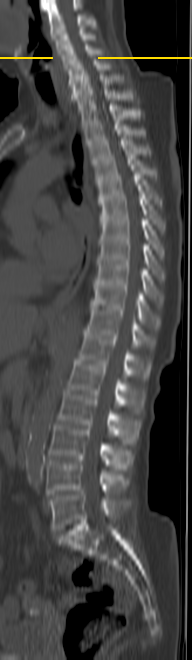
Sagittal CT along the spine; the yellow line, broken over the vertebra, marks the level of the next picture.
Level: C4.
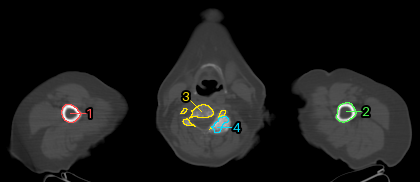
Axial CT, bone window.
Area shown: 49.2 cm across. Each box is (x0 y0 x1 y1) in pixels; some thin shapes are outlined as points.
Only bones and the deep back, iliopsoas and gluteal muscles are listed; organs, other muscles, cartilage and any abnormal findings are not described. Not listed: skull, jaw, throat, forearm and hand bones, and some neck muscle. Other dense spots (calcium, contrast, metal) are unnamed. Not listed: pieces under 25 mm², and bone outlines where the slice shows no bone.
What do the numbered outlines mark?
1: right humerus
2: left humerus
3: C4 vertebra
4: C5 vertebra